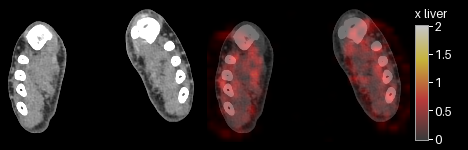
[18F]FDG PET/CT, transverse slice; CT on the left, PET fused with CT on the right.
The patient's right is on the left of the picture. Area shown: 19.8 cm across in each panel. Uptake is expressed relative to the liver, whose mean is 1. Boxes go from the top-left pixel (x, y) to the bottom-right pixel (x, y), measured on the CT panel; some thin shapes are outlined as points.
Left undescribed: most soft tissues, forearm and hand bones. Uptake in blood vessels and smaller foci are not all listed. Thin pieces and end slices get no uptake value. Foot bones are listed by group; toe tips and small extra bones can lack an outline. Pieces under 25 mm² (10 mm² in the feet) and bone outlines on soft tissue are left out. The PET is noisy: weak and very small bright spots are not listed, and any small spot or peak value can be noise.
The slice passes through the ankles or feet.
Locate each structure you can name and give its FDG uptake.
Outlined structures:
Left metatarsal bones: (131, 15) to (159, 43) and outline (167, 41) (172, 42) (174, 46) (172, 53) (179, 58) (179, 67) (184, 74) (183, 84) (188, 94) (182, 103) (178, 98) (180, 86) (175, 78) (176, 69) (171, 62) (172, 53) (164, 47); mean uptake 0.3 times the liver's
Right metatarsal bones: (27, 25) to (51, 50) and (15, 69) to (26, 97) and (17, 100) to (27, 115) and (18, 55) to (28, 64); mean uptake 0.3 times the liver's